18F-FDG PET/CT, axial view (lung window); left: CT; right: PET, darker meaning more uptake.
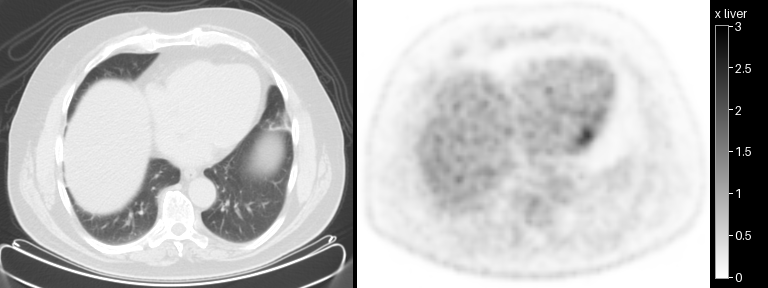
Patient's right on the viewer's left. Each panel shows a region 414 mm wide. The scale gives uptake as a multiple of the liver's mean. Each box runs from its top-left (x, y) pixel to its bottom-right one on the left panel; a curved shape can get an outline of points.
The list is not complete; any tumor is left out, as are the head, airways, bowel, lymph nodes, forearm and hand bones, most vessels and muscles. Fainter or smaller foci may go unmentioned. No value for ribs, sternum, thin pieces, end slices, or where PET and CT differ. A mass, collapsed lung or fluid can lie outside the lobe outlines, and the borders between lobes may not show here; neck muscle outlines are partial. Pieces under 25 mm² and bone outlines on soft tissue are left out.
Level of the lung bases and upper abdomen.
Anatomy and uptake:
Liver: (65, 83) to (150, 208); here 0.9 times the whole liver's mean
Lower lobe of the left lung: (201, 140) to (293, 242); about 0.3 x liver
Lower lobe of the right lung: outline (149, 157) (164, 159) (179, 170) (178, 182) (163, 187) (157, 193) (156, 218) (151, 228) (136, 240) (124, 244) (112, 245) (97, 240) (80, 223) (66, 187) (74, 200) (90, 213) (110, 213) (124, 205) (137, 191); about 0.4 x liver
Middle lobe of the right lung: outline (155, 52) (159, 54) (133, 82) (102, 80) (94, 83) (84, 93) (72, 117) (67, 121) (71, 99) (90, 70) (117, 54); about 0.2 x liver
Upper lobe of the left lung: (242, 84) to (291, 142); about 0.1 x liver
Heart muscle: outline (234, 65) (248, 66) (258, 75) (261, 86) (260, 101) (244, 136) (226, 151) (215, 153) (213, 150) (235, 133) (248, 113) (255, 92) (252, 77) (244, 71) (229, 74) (219, 84) (211, 102) (202, 113) (191, 118) (189, 113) (210, 81); about 0.9 x liver
Left atrium: (175, 132) to (211, 164); about 0.8 x liver
Right atrium: (149, 92) to (177, 153); about 0.7 x liver
Left ventricle: (188, 72) to (254, 149); about 0.9 x liver
Right ventricle: (155, 60) to (231, 114); about 0.7 x liver
Aorta: (189, 178) to (215, 208); about 0.8 x liver
Left paraspinal muscles: (184, 243) to (221, 259); about 0.3 x liver
Right paraspinal muscles: (137, 242) to (175, 260); about 0.3 x liver
Sternum: (153, 31) to (195, 47)
Vertebrae (parts of two levels): (149, 192) to (207, 247) and (175, 242) to (182, 252); about 0.8 x liver
Right ribs: (85, 55) to (102, 71) and (62, 85) to (74, 112) and (56, 138) to (61, 164) and (58, 183) to (70, 213) and outline (160, 219) (161, 229) (141, 249) (110, 253) (95, 248) (86, 240) (92, 239) (106, 246) (126, 246) (147, 235)
Left ribs: (249, 48) to (256, 56) and (274, 72) to (287, 99) and (292, 119) to (298, 144) and (288, 166) to (296, 191) and outline (281, 218) (283, 219) (276, 230) (263, 242) (253, 248) (243, 248) (259, 239) (273, 225) (281, 221)